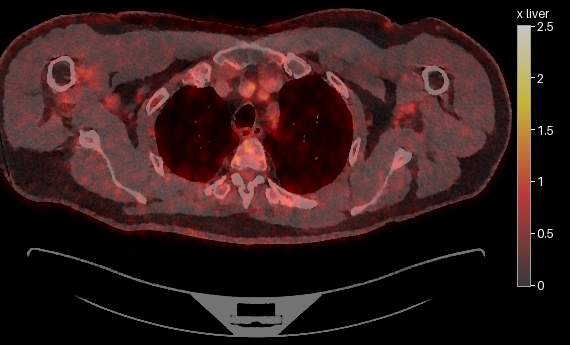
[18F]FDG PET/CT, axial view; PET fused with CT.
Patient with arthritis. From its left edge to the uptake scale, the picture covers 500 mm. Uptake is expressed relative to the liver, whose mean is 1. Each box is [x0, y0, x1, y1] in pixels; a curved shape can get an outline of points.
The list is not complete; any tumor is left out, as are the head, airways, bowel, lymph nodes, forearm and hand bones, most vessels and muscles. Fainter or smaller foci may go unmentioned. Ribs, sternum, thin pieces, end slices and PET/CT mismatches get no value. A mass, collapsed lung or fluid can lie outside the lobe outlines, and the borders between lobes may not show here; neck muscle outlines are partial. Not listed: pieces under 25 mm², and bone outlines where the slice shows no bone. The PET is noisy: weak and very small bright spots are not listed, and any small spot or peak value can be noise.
Thoracic level.
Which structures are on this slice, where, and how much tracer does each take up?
Left upper lobe, [264, 73, 354, 195], mean uptake 0.2 times the liver's. The right upper lobe is at [153, 85, 238, 182], mean uptake 0.2 times the liver's. Left deep back muscles, [252, 192, 280, 216], mean uptake 0.3 times the liver's. Right deep back muscles [214, 191, 240, 210]: mean uptake 0.5 times the liver's. Left humerus, [424, 65, 449, 93], mean uptake 0.2 times the liver's. Right humerus, [47, 56, 74, 90], mean uptake 0.2 times the liver's. Left scapula at outline 399,149 403,149 410,154 409,161 403,167 393,172 380,195 372,204 368,205 357,214 353,213 353,209 356,206 367,205 378,195 378,192 381,190 390,173 394,156. Right scapula outline 87,131 94,131 99,137 100,148 115,179 124,188 139,192 145,202 138,201 118,187 103,157 92,150 86,150 80,144 81,133: mean uptake 0.4 times the liver's. Sternum at [221, 42, 281, 68]. Vertebrae (parts of two levels), [230, 140, 266, 170] and [215, 174, 244, 199] and [247, 176, 263, 190] and [264, 188, 278, 204] and [239, 191, 251, 208], mean uptake 0.8 times the liver's. The right ribs are at [185, 63, 213, 86] and [146, 87, 168, 113] and [151, 154, 162, 174] and [204, 179, 223, 194]. Left ribs at [281, 53, 310, 77] and [326, 71, 348, 96] and [349, 137, 359, 165] and outline 268,180 286,192 317,203 310,208 283,203.